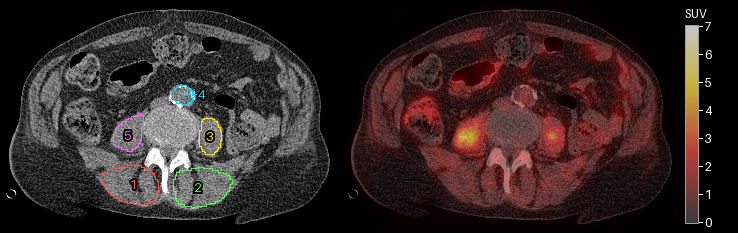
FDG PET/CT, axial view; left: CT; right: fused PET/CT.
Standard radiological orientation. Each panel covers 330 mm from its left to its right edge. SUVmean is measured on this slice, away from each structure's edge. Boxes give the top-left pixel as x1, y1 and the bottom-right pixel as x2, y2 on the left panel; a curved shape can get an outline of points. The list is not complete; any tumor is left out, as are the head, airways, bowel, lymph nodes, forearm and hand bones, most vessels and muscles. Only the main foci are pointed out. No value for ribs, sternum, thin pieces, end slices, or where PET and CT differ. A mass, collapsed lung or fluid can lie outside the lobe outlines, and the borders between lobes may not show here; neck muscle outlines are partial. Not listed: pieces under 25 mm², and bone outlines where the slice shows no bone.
Abdominal level.
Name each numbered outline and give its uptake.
1: right deep back muscles, SUVmean 1.0
2: left deep back muscles, SUVmean 1.0
3: left psoas, SUVmean 2.3
4: aorta, SUVmean 1.4
5: right psoas, SUVmean 2.5 outside the focus
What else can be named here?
Vertebrae (parts of two levels): x1=145 y1=148 x2=158 y2=166 and x1=179 y1=150 x2=190 y2=167 and x1=153 y1=153 x2=163 y2=167 and x1=170 y1=155 x2=181 y2=171 and x1=162 y1=168 x2=167 y2=192
There is a focus of increased uptake over the right psoas (peak SUV 5.3 in this picture), at x1=117 y1=131 x2=132 y2=142.